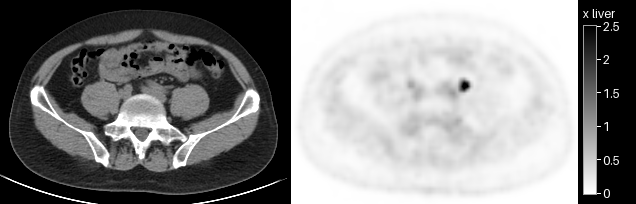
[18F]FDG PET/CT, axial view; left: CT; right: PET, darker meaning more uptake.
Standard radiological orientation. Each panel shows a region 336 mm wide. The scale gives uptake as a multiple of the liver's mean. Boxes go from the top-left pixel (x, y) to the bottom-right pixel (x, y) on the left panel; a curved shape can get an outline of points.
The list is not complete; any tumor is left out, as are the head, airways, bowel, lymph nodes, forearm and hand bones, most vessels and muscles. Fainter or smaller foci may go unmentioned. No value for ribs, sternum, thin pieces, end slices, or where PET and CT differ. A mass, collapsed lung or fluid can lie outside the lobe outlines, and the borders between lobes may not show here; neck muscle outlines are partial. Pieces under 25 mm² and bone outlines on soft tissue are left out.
The slice passes through the pelvis.
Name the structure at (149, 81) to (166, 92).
Left iliac artery.
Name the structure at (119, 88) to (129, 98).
Right common iliac vein.
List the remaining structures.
Left iliac vein: (142, 86) to (165, 102)
Vertebra: (133, 95) to (153, 99)
Left psoas: (170, 86) to (206, 117); mean uptake 0.3 times the liver's
Left deep back muscles: (146, 147) to (170, 170); mean uptake 0.3 times the liver's
Left iliacus: outline (239, 95) (241, 101) (227, 119) (202, 130) (193, 131) (192, 127) (197, 123) (230, 109)
Left gluteus medius: (190, 114) to (255, 162); mean uptake 0.2 times the liver's
Right psoas: (83, 82) to (117, 116); mean uptake 0.3 times the liver's
Right deep back muscles: (111, 143) to (135, 168); mean uptake 0.4 times the liver's
Right gluteus medius: (32, 107) to (90, 156); mean uptake 0.3 times the liver's
Left ilium: outline (248, 90) (254, 91) (258, 96) (257, 109) (204, 135) (192, 147) (185, 163) (174, 167) (174, 155) (190, 136) (209, 131) (228, 121) (240, 107); mean uptake 0.4 times the liver's
Sacrum: (105, 111) to (185, 156); mean uptake 0.6 times the liver's
Right iliac artery: (124, 84) to (130, 90)
Right iliacus: (60, 111) to (90, 128)
Right ilium: outline (36, 86) (43, 88) (50, 105) (59, 115) (81, 130) (91, 133) (100, 142) (108, 153) (107, 165) (96, 160) (89, 143) (80, 132) (32, 102) (31, 92); mean uptake 0.4 times the liver's
There is increased uptake outside the named organs at (171, 82) to (177, 89) (peak above 2.5 times the liver's mean, the top of the scale).